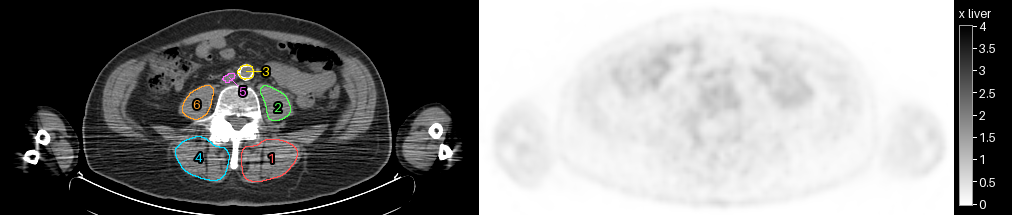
[18F]FDG PET/CT, axial slice; left: CT; right: PET, darker meaning more uptake.
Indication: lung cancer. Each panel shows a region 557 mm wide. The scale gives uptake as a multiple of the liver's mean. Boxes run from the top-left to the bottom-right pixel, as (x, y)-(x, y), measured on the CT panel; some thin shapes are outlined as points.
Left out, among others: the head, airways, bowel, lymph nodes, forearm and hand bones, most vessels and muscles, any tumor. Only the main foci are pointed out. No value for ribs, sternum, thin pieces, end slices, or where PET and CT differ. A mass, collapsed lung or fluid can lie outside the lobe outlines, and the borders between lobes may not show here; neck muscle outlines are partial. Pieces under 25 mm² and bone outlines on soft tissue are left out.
The slice passes through the abdomen.
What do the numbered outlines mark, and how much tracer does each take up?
1: left paraspinal muscles, about 0.3 x liver
2: left psoas muscle, about 0.3 x liver
3: aorta
4: right paraspinal muscles, about 0.4 x liver
5: IVC
6: right psoas muscle, about 0.4 x liver
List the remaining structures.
Vertebra: (196, 85)-(261, 168); about 0.8 x liver